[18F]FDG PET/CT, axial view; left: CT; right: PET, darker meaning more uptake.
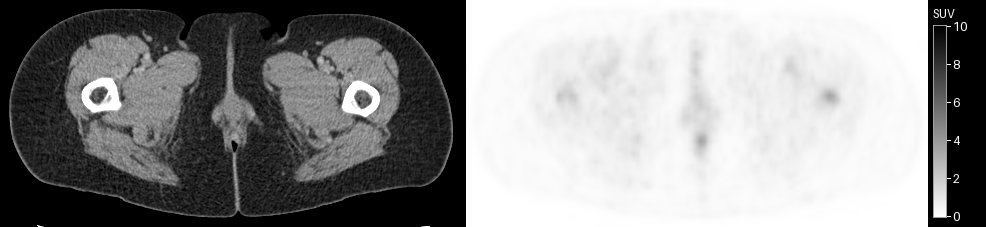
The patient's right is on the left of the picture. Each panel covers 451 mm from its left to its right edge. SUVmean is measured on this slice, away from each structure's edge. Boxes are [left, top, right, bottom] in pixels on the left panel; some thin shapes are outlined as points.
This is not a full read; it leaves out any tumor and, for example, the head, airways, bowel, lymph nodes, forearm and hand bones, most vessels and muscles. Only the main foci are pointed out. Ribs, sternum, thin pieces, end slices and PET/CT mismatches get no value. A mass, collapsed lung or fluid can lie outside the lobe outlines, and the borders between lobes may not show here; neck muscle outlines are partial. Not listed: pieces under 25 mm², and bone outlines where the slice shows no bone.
Level of the upper thighs, below the pelvic bones.
Outlined structures:
Left gluteus maximus: [301, 125, 382, 178]; mean SUV 0.4
Right gluteus maximus: [84, 125, 171, 180]; mean SUV 0.5
Left femur: [342, 81, 379, 116]; mean SUV 1.7
Right femur: [82, 78, 121, 111]; mean SUV 1.4